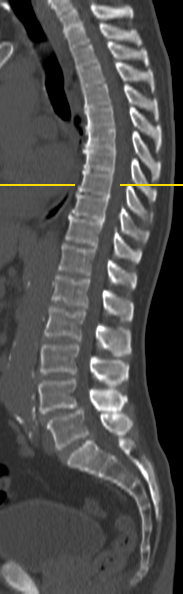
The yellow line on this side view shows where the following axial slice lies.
The line runs through the body of T9.
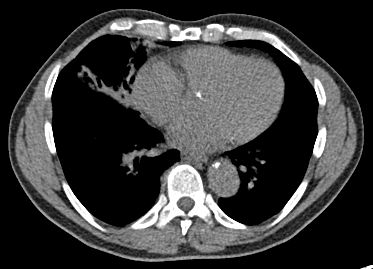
Axial CT, soft-tissue window.
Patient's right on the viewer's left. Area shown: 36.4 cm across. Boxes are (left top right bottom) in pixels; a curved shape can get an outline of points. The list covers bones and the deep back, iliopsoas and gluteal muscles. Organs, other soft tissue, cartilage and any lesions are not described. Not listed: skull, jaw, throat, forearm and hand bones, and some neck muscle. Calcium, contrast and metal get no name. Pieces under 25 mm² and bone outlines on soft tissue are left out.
Anatomy:
- Part of T8: (181 220 191 233)
- T9 vertebra: (158 165 210 225)
- Left 5th rib: (272 38 299 64)
- Left 6th rib: (315 80 325 105)
- Left 7th rib: (314 129 325 157)
- Left 8th rib: (271 183 305 225)
- Left 9th rib: outline 207,195 225,215 243,227 231,227 220,222 205,203
- Right 6th rib: (44 68 57 97)
- Right 7th rib: (46 123 56 153)
- Right 8th rib: outline 64,185 68,186 69,190 73,192 77,201 91,215 94,222 105,230 95,227 84,218 70,201 64,190
- Right 9th rib: outline 162,195 166,197 166,203 159,211 156,219 145,227 134,227 135,223 139,222 155,206
- Sternum: (171 27 202 40)
- Left deep back muscles: (189 220 236 247)
- Right deep back muscles: (134 222 179 247)